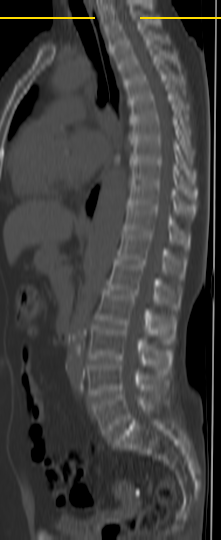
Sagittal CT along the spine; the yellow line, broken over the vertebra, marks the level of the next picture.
The line crosses the T1 vertebral body.
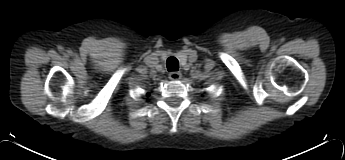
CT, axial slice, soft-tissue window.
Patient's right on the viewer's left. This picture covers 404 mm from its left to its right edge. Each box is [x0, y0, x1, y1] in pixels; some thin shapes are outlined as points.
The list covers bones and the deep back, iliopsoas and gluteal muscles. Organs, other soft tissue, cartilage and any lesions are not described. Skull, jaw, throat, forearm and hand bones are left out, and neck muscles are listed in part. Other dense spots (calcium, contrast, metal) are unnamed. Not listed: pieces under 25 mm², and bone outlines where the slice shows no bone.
[{"structure": "T1", "location": "[162, 81, 186, 98] and outline 185,100 189,103 180,112 175,123 175,130 171,131 173,127 172,119 158,104 165,104 176,108"}, {"structure": "part of T2", "location": "[190, 105, 199, 114] and [148, 107, 157, 116] and [158, 101, 164, 104]"}, {"structure": "left rib 1", "location": "[206, 85, 221, 96]"}, {"structure": "left rib 2", "location": "[203, 107, 210, 111]"}, {"structure": "right rib 1", "location": "[130, 88, 145, 99]"}, {"structure": "right rib 2", "location": "[137, 109, 145, 115]"}, {"structure": "left clavicle", "location": "outline 224,55 232,58 238,65 246,85 245,87 224,61"}, {"structure": "right clavicle", "location": "outline 116,75 118,78 99,113 81,119 70,113 72,107 77,109 90,103"}, {"structure": "left humerus", "location": "[270, 56, 307, 94]"}, {"structure": "right humerus", "location": "[45, 65, 72, 103]"}, {"structure": "left scapula", "location": "[253, 84, 274, 103] and [288, 96, 306, 113]"}, {"structure": "right scapula", "location": "[47, 103, 70, 115]"}, {"structure": "left paraspinal muscles", "location": "[179, 111, 198, 129]"}, {"structure": "right paraspinal muscles", "location": "[151, 111, 168, 128]"}]